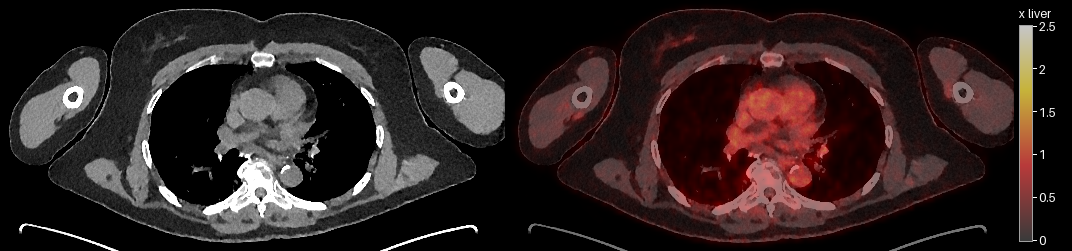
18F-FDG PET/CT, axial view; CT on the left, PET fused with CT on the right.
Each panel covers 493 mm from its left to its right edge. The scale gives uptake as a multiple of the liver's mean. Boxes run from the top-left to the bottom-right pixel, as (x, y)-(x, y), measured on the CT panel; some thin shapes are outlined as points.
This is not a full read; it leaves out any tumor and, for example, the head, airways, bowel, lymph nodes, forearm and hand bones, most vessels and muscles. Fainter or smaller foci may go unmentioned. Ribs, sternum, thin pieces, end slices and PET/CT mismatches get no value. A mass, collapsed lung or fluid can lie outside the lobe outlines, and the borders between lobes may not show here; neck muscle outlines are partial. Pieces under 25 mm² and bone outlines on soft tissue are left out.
The slice passes through the chest.
| Structure | Location | Uptake |
|---|---|---|
| left lower lobe | (289, 132)-(376, 202) | mean uptake 0.2 times the liver's |
| right lower lobe | (148, 138)-(242, 205) | mean uptake 0.3 times the liver's |
| right middle lobe | (149, 87)-(228, 146) | mean uptake 0.2 times the liver's |
| left upper lobe | (288, 61)-(376, 143) | mean uptake 0.2 times the liver's |
| right upper lobe | (160, 64)-(247, 97) | - |
| right atrium | (231, 96)-(236, 106) | - |
| aorta | (240, 89)-(274, 120) and (280, 166)-(304, 186) | mean uptake 0.9 times the liver's |
| main pulmonary artery | (274, 78)-(303, 117) | mean uptake 0.8 times the liver's |
| pulmonary artery | (221, 133)-(255, 149) | - |
| left deep back muscles | (267, 204)-(301, 221) | mean uptake 0.3 times the liver's |
| right deep back muscles | (224, 205)-(258, 223) | mean uptake 0.5 times the liver's |
| left humerus | (444, 81)-(465, 103) | mean uptake 0.1 times the liver's |
| right humerus | (62, 86)-(82, 108) | mean uptake 0.2 times the liver's |
| sternum | (251, 52)-(274, 66) | - |
| vertebrae (parts of two levels) | (254, 159)-(270, 174) and (239, 162)-(246, 175) and outline (247, 176) (261, 176) (270, 182) (272, 191) (289, 202) (290, 207) (282, 207) (272, 200) (265, 201) (267, 190) (257, 186) (253, 194) (258, 201) (248, 201) (233, 211) (231, 205) (248, 192) and (257, 204)-(264, 215) | - |
| right ribs | (185, 56)-(216, 72) and (147, 91)-(159, 115) and (142, 142)-(152, 167) and outline (244, 182) (245, 192) (228, 207) (210, 214) (201, 211) (231, 196) and (160, 188)-(181, 206) | - |
| left ribs | (317, 59)-(341, 72) and (362, 88)-(373, 106) and (376, 127)-(383, 147) and (351, 175)-(369, 195) and outline (276, 181) (291, 195) (305, 201) (322, 203) (323, 207) (307, 209) (293, 205) (276, 192) (274, 188) | - |